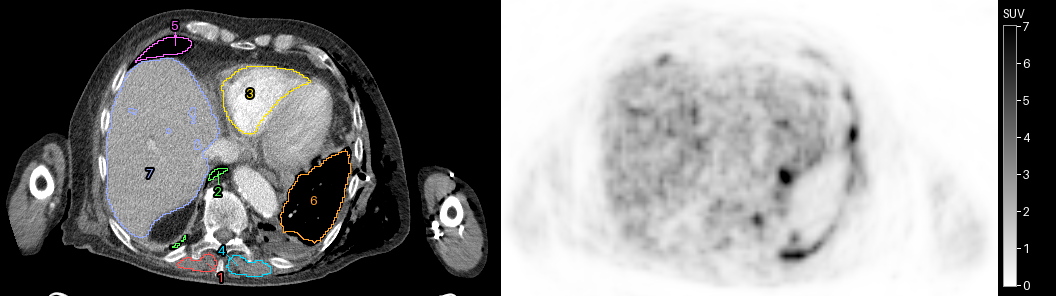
PET/CT with FDG, transverse slice; left: CT; right: PET, darker meaning more uptake.
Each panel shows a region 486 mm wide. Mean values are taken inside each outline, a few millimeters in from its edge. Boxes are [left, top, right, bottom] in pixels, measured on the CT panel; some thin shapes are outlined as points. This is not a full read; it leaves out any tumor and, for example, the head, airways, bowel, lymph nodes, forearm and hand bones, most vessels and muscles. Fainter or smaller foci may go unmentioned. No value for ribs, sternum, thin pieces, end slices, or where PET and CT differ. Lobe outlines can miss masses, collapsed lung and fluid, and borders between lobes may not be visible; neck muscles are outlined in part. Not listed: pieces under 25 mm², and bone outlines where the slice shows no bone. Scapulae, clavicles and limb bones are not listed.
Lower chest and upper abdomen.
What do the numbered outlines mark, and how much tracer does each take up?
1: right deep back muscles, SUVmean about 1.1
2: right lower lobe
3: right ventricle, SUVmean about 1.7, below the liver
4: left deep back muscles, SUVmean about 0.9
5: right middle lobe
6: left lower lobe, SUVmean about 0.8, well below the liver
7: liver, SUVmean about 2.2
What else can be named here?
Myocardium: [255, 81, 333, 170]; SUVmean about 2.2, similar to the liver
Left ventricle: [272, 92, 323, 153]; SUVmean about 2.2, similar to the liver
Aorta: [234, 166, 277, 217]; SUVmean about 1.7, below the liver
Inferior vena cava: [203, 138, 239, 162]; SUVmean about 1.7, below the liver
Vertebrae (parts of two levels): [192, 188, 253, 261] and [215, 260, 222, 274]; SUVmean about 2.1
Right ribs: [112, 71, 123, 91] and [101, 111, 108, 131] and [100, 157, 105, 179] and [111, 220, 134, 250] and [165, 246, 185, 261]
Left ribs: [328, 63, 336, 71] and [354, 105, 360, 128] and [355, 138, 362, 160] and [349, 177, 357, 197] and [321, 225, 339, 250] and [269, 258, 291, 267]
There is a focus of increased uptake in the chest, left of the midline, next to the left lower lobe and a left rib (peak over SUV 7, where the scale ends), at [344, 126, 356, 168]. Focal uptake in the chest, left of the midline, next to the left lower lobe and a left rib, at [279, 239, 322, 259]: peak over SUV 7, where the scale ends. Focal uptake in the chest, left of the midline, next to the left lower lobe, at [278, 180, 293, 201]: peak SUV 6.8 in this picture. Focal uptake in the lower chest or upper abdomen, left of the midline, next to the aorta, at [252, 214, 260, 224]: peak SUV 5.7 in this picture. A focus of increased uptake lies in the chest, left of the midline, next to the left lower lobe, at [290, 233, 297, 240]; peak SUV 4.4 in this picture. A focus of increased uptake lies in the chest, left of the midline, next to the left lower lobe and a left rib, at [346, 174, 353, 190]; peak SUV 3.5 in this picture.